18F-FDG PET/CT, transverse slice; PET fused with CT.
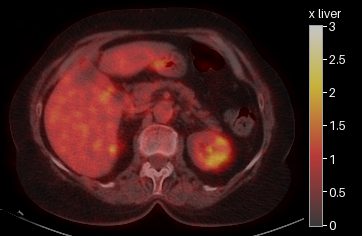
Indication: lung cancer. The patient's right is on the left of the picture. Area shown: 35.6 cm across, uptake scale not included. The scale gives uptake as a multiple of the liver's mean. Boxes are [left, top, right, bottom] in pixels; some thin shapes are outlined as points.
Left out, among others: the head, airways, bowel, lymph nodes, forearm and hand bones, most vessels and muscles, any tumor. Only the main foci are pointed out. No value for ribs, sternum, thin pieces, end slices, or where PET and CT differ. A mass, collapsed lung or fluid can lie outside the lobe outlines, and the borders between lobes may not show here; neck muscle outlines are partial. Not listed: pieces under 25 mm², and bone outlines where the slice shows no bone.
Abdomen.
Anatomy and uptake:
- Left adrenal gland: [182, 113, 193, 121]
- Gallbladder: [80, 61, 104, 84]
- Left kidney: [187, 131, 230, 170]; mean uptake 1.2 times the liver's
- Liver: [44, 62, 122, 176] and [100, 41, 173, 75] and [83, 47, 98, 62]; mean uptake on this slice 1.0 times the whole liver's mean
- Pancreas: outline 159,80 180,82 193,91 193,98 200,107 196,107 170,87 141,90 140,94 145,97 149,95 149,98 144,102 135,101 133,89 136,85 and [195, 109, 221, 131]
- Stomach: [153, 52, 186, 76]; mean uptake 0.8 times the liver's
- Aorta: [153, 100, 172, 121]; mean uptake 0.8 times the liver's
- Inferior vena cava: [130, 106, 145, 113]
- Portal and splenic vein: [141, 88, 154, 96]
- Left deep back muscles: [164, 176, 209, 205]; mean uptake 0.4 times the liver's
- Right deep back muscles: [101, 177, 151, 202]; mean uptake 0.4 times the liver's
- Right psoas: [134, 150, 138, 162]
- Vertebrae (parts of two levels): [139, 125, 176, 146] and [148, 149, 167, 154] and [140, 163, 149, 176] and [167, 163, 172, 171] and [146, 168, 169, 194]
- Right ribs: [52, 158, 68, 172] and [101, 183, 113, 187]
- Left ribs: [245, 154, 259, 171] and [203, 186, 215, 190]